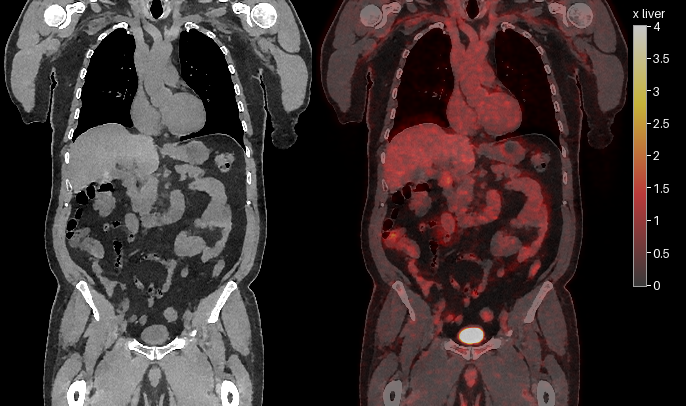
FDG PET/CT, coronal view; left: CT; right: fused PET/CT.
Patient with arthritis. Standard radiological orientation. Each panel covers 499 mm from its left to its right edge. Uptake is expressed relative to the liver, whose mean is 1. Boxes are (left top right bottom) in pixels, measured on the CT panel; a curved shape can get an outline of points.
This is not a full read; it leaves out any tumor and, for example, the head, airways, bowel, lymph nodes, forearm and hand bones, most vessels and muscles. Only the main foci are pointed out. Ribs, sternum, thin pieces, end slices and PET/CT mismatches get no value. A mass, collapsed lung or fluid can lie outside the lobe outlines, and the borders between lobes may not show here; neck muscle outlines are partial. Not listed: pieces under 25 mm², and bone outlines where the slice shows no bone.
The plane lies in the middle of the trunk.
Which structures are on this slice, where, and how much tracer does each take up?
| Structure | Location | Uptake |
|---|---|---|
| bladder | (141 325 168 343) | peak above the display maximum of 4 x liver |
| liver | (69 122 158 191) | here 1.0 times the whole liver's mean |
| lower lobe of the left lung | outline 224,107 237,107 237,116 242,124 244,148 236,140 235,136 223,131 210,131 209,133 200,133 180,139 182,136 195,134 205,124 208,116 | about 0.1 x liver |
| lower lobe of the right lung | (72 104 132 139) | about 0.3 x liver |
| middle lobe of the right lung | (80 80 135 109) | about 0.2 x liver |
| upper lobe of the left lung | (180 27 237 115) | about 0.2 x liver |
| upper lobe of the right lung | (84 27 135 83) | about 0.2 x liver |
| pancreas | (131 181 155 214) and (175 164 205 178) | about 0.7 x liver |
| stomach with its contents | (168 140 207 163) | about 0.6 x liver |
| left lobe of the thyroid | (163 1 170 18) | - |
| right lobe of the thyroid | (141 0 151 19) | - |
| heart muscle | outline 180,91 189,91 199,96 206,110 206,120 203,128 185,135 171,133 166,128 163,120 164,114 168,123 174,129 180,130 191,129 199,123 202,116 200,106 192,98 173,95 | about 0.6 x liver |
| right atrium | (130 91 160 133) | about 0.9 x liver |
| left ventricle | (161 95 201 129) | about 0.9 x liver |
| aorta | (144 41 171 105) | about 0.9 x liver |
| left external iliac artery | (185 310 191 319) | - |
| right external iliac artery | (118 312 123 320) | - |
| left external iliac or femoral vein | (183 316 189 329) | - |
| right external iliac or femoral vein | (119 320 126 331) | - |
| IVC | (138 130 151 140) | - |
| portal or splenic vein | outline 130,160 133,166 139,167 147,175 153,175 157,181 140,178 134,171 123,166 118,161 and (180 174 186 179) | about 0.7 x liver |
| pulmonary artery | (163 65 177 83) | about 0.8 x liver |
| left gluteus medius | (229 301 246 330) | about 0.2 x liver |
| right gluteus medius | (61 310 71 328) | - |
| left gluteus minimus | (222 294 234 335) | about 0.2 x liver |
| right gluteus minimus | (77 297 87 318) | - |
| left iliopsoas muscle | (191 285 224 335) and (207 339 223 374) | about 0.2 x liver |
| right iliopsoas muscle | (85 292 117 368) | about 0.2 x liver |
| left pubis | outline 194,329 196,329 195,335 183,346 169,350 160,359 155,358 155,347 167,345 175,337 190,337 | about 0.7 x liver |
| left iliac bone | outline 229,280 235,282 235,288 226,296 218,312 217,319 208,321 211,310 216,305 | about 0.4 x liver |
| right iliac bone | outline 79,280 84,280 87,286 90,298 98,314 98,320 94,318 91,306 77,288 76,284 | about 0.5 x liver |
| right pubis | (127 339 153 359) | about 0.7 x liver |
| left femur | (221 379 238 405) | about 0.1 x liver |
| right femur | (66 379 85 405) | about 0.1 x liver |
| left humerus | (250 1 276 26) | about 0.3 x liver |
| right humerus | (44 4 64 24) | about 0.2 x liver |
| left scapula | (233 0 251 24) | about 0.5 x liver |
| right scapula | (58 0 84 28) | about 0.5 x liver |
| right ribs | (112 22 126 28) and (97 34 106 39) and (86 50 92 56) and (80 69 85 78) and (76 89 81 98) and (75 109 79 118) and (68 129 72 139) and (65 152 67 163) and (65 180 70 190) | - |
| left ribs | (185 21 198 30) and (207 31 213 36) and (220 46 226 54) and (228 65 234 73) and (235 84 238 94) and (237 102 242 110) and (242 121 246 130) and (246 147 248 156) and (247 174 249 184) | - |